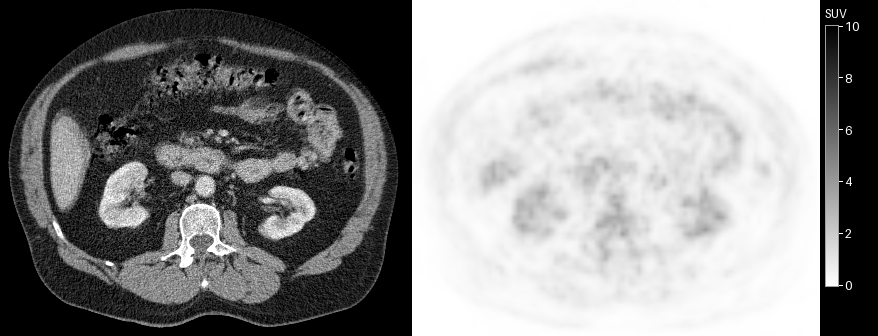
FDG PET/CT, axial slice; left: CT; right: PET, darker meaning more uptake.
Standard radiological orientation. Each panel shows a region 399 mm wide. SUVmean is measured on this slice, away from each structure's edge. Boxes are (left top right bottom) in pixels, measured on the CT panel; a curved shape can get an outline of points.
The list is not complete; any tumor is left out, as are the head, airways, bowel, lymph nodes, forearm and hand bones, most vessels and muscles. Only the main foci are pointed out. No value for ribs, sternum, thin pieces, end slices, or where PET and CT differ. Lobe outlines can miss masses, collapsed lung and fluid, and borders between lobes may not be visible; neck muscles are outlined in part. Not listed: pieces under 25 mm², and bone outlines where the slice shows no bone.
The slice passes through the abdomen.
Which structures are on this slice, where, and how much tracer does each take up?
Outlined structures:
- Left kidney: (260 186 314 239); SUVmean 2.2
- Right kidney: (98 161 146 227); SUVmean 1.8
- Liver: (50 117 86 208)
- Aorta: (195 175 214 196); SUVmean 1.5
- Inferior vena cava: (171 171 190 185)
- Left deep back muscles: (212 254 274 299); SUVmean 0.7
- Right deep back muscles: (124 263 199 301); SUVmean 0.7
- Left psoas: (223 211 240 240); SUVmean 1.2
- Right psoas: (164 215 177 247); SUVmean 1.0
- Vertebra: outline 192,205 208,205 216,209 219,240 234,250 215,254 207,250 214,237 197,233 188,240 193,253 186,260 188,264 181,267 179,254 163,257 180,247 183,240 180,218 184,209; SUVmean 2.5
- Right rib: (54 221 62 237)